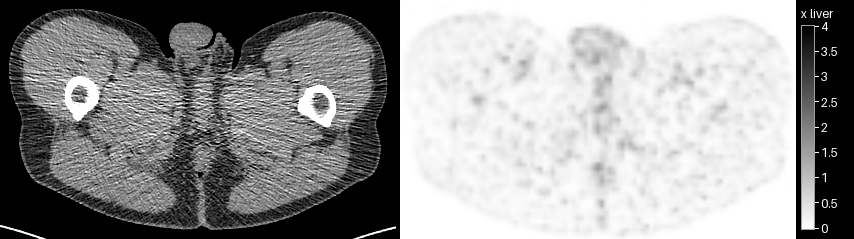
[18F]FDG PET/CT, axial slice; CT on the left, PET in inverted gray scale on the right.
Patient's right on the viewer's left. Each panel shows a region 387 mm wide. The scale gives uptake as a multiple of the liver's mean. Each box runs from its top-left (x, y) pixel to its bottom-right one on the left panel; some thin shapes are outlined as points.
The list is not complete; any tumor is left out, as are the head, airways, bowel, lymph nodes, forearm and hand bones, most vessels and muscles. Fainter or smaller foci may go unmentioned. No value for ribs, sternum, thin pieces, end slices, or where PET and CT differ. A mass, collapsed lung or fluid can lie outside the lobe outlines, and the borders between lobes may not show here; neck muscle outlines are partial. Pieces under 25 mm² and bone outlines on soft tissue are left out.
Level of the upper thighs, below the pelvic bones.
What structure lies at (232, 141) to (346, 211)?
Left gluteus maximus, mean uptake 0.2 times the liver's.
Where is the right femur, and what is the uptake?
At (64, 76) to (98, 120); mean uptake 0.4 times the liver's.
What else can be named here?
Right gluteus maximus: (53, 135) to (171, 210); mean uptake 0.2 times the liver's
Left femur: (297, 84) to (336, 126); mean uptake 0.3 times the liver's